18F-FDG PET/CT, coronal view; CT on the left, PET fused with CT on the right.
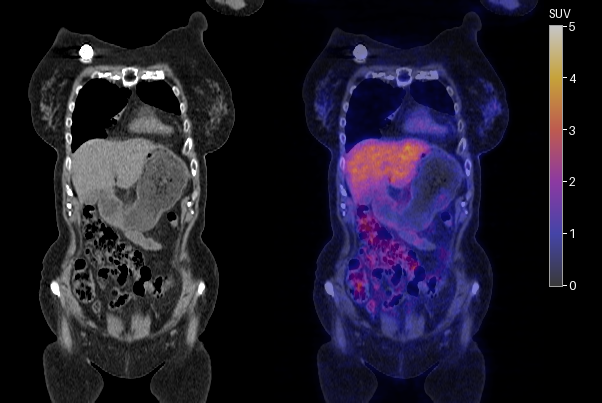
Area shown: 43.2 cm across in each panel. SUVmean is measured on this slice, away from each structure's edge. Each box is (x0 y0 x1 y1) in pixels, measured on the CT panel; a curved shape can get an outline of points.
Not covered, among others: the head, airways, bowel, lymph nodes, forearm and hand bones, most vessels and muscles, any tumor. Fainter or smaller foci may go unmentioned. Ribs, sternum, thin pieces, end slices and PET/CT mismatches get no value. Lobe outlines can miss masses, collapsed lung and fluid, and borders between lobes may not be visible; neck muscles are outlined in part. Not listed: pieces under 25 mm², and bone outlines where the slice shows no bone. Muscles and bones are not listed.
The plane lies in the front part of the trunk.
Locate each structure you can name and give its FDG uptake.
Outlined structures:
Gallbladder: (83 189 99 205); SUVmean 1.5
Liver: (72 139 158 205); SUVmean 2.6
Right lower lobe: (71 124 105 149)
Right middle lobe: (73 94 125 126); SUVmean 0.3
Left upper lobe: (137 82 179 113); SUVmean 0.4
Right upper lobe: (79 81 129 100)
Stomach: (98 148 185 230); SUVmean 0.7
Right ventricle: (131 112 170 134); SUVmean 1.4